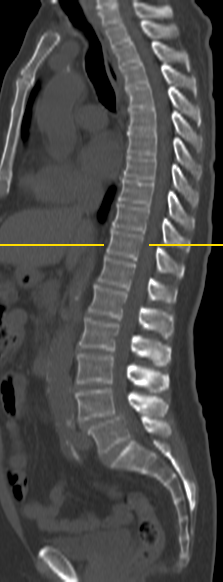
The yellow line on this side view shows where the following axial slice lies.
The slice is at T11.
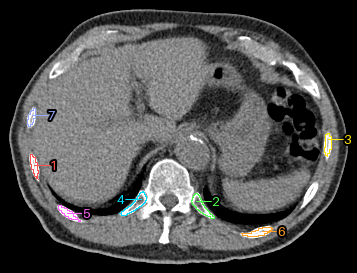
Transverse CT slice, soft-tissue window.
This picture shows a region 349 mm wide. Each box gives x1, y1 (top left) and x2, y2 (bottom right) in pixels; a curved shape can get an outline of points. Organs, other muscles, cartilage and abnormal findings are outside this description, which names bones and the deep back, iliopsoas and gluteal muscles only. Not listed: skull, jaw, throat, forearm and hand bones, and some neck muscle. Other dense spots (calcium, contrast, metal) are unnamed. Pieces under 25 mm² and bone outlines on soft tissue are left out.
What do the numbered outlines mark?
1: right 9th rib
2: left 11th rib
3: left 8th rib
4: right 11th rib
5: right 10th rib
6: left 10th rib
7: right 8th rib
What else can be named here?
Part of T10: x1=159 y1=217 x2=169 y2=243
T11 vertebra: x1=136 y1=159 x2=192 y2=219
Left 7th rib: x1=305 y1=80 x2=318 y2=95
Left 9th rib: x1=302 y1=182 x2=317 y2=206
Right 7th rib: x1=50 y1=64 x2=61 y2=76
Left deep back muscles: x1=171 y1=220 x2=237 y2=247
Right deep back muscles: x1=91 y1=217 x2=160 y2=241